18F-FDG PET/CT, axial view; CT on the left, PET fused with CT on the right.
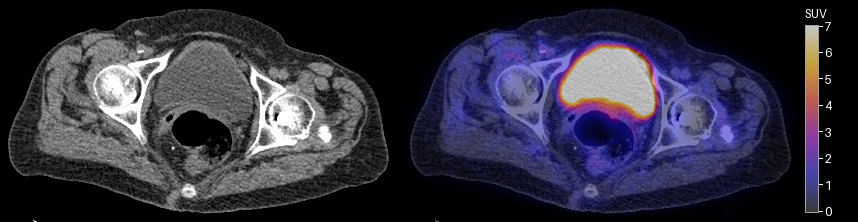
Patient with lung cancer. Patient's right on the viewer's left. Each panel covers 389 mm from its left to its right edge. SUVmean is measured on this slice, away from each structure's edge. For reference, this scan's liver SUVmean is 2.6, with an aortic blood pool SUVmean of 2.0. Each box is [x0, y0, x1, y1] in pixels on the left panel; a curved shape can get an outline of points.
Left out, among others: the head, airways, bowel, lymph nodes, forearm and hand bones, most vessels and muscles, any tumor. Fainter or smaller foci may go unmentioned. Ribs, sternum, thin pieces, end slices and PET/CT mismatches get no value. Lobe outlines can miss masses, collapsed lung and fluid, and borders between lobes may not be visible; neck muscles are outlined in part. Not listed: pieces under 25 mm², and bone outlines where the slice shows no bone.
The slice passes through the pelvis.
[{"structure": "urinary bladder", "location": "[155, 42, 252, 119]", "uptake": "peak over SUV 7, where the scale ends"}, {"structure": "left femoral artery", "location": "[280, 70, 288, 78]"}, {"structure": "right femoral artery", "location": "[136, 45, 143, 52]"}, {"structure": "left femoral vein", "location": "[269, 67, 279, 78]"}, {"structure": "right femoral vein", "location": "[143, 47, 152, 56]"}, {"structure": "left gluteus maximus", "location": "[210, 150, 340, 193]", "uptake": "SUVmean about 0.7"}, {"structure": "right gluteus maximus", "location": "outline 49,119 95,136 108,137 131,148 160,168 162,183 141,180 106,161 60,155 44,149 40,137", "uptake": "SUVmean about 0.7"}, {"structure": "right gluteus medius", "location": "[44, 74, 74, 121]", "uptake": "SUVmean about 1.0"}, {"structure": "right gluteus minimus", "location": "[66, 70, 89, 112]"}, {"structure": "left iliopsoas", "location": "[297, 71, 316, 92]", "uptake": "SUVmean about 1.0"}, {"structure": "right iliopsoas", "location": "[93, 37, 129, 58]", "uptake": "SUVmean about 1.2"}, {"structure": "left hip bone around the acetabulum", "location": "outline 250,67 285,88 280,98 272,104 269,102 266,115 269,111 272,123 284,133 303,134 303,138 298,138 296,143 267,147 247,158 247,150 257,138 260,126 260,97 250,83", "uptake": "SUVmean about 1.0"}, {"structure": "right hip bone around the acetabulum", "location": "outline 172,50 166,66 146,85 140,105 143,134 140,141 125,124 104,112 104,105 125,104 133,91 137,93 140,89 140,79 129,72 126,67 129,64 154,59", "uptake": "SUVmean about 1.0"}, {"structure": "coccyx or lowest sacrum", "location": "[181, 184, 196, 196]"}, {"structure": "left femur", "location": "[269, 92, 315, 139] and [318, 126, 331, 142]", "uptake": "SUVmean about 0.6"}, {"structure": "right femur", "location": "[92, 64, 136, 109]", "uptake": "SUVmean about 0.8"}]